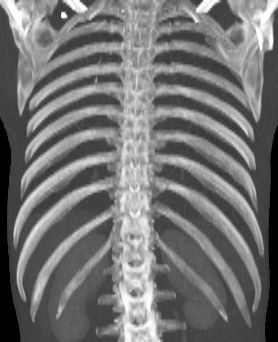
CT, coronal projection of the back half of the rib cage (maximum intensity).
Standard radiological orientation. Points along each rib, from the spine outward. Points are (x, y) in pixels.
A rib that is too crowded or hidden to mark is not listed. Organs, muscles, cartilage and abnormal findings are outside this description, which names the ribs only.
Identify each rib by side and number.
Right rib 1: (113, 3) (92, 6)
Left rib 1: (171, 4) (192, 5)
Right rib 2: (113, 12) (70, 24)
Left rib 2: (171, 13) (212, 22)
Right rib 3: (112, 26) (90, 27) (69, 35)
Left rib 3: (170, 28) (191, 26) (210, 32)
Right rib 4: (110, 48) (89, 49) (68, 57)
Left rib 4: (169, 45) (189, 46) (210, 52)
Right rib 5: (109, 68) (88, 71) (67, 79)
Left rib 5: (167, 69) (188, 70) (208, 77)
Right rib 6: (108, 87) (87, 90) (66, 100)
Left rib 6: (166, 89) (187, 91) (207, 100)
Right rib 7: (107, 110) (86, 112) (65, 122)
Left rib 7: (165, 111) (186, 114) (207, 123)
Right rib 8: (106, 133) (85, 135) (64, 148)
Left rib 8: (165, 135) (185, 137) (206, 149)
Right rib 9: (105, 158) (84, 163) (63, 177)
Left rib 9: (163, 159) (184, 162) (204, 176)
Right rib 10: (104, 185) (83, 192) (62, 207)
Left rib 10: (162, 185) (183, 191) (204, 206)
Right rib 11: (104, 215) (83, 230) (62, 248)
Left rib 11: (162, 209) (183, 223) (204, 243)
Right rib 12: (104, 249) (84, 271) (64, 296)
Left rib 12: (162, 245) (184, 268) (205, 289)